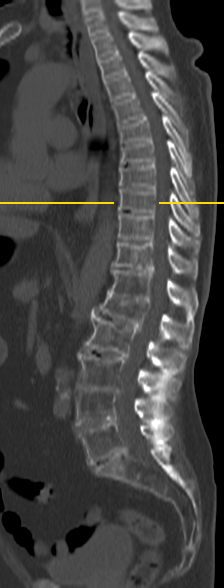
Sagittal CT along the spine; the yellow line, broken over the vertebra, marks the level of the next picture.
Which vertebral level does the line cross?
The line runs through the body of T9.
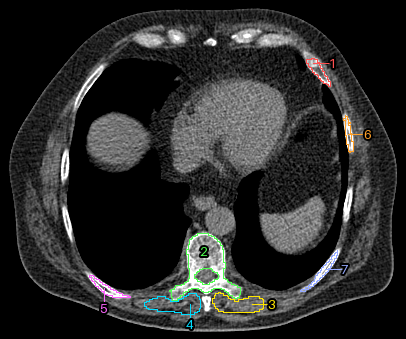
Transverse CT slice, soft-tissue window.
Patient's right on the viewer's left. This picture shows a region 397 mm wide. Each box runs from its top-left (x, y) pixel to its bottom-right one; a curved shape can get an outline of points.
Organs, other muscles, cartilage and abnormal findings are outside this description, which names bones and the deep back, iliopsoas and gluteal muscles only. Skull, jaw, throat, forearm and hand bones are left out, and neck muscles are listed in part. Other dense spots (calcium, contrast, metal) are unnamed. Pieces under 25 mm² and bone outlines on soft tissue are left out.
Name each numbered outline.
1: left 6th rib
2: T9 vertebra
3: left deep back muscles
4: right deep back muscles
5: right 9th rib
6: left 7th rib
7: left 9th rib
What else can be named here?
Part of T8: (203, 296) to (210, 309)
Left 8th rib: (343, 188) to (351, 221)
Right 6th rib: (74, 65) to (102, 109)
Right 7th rib: (61, 150) to (68, 183)
Right 8th rib: (63, 207) to (71, 241)